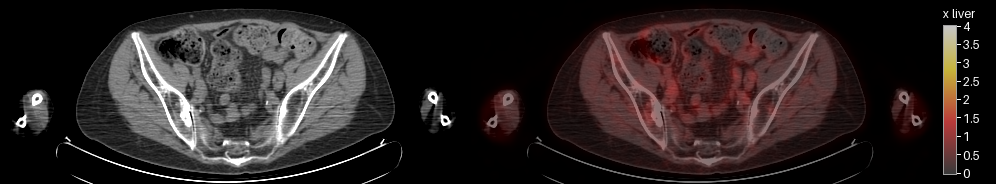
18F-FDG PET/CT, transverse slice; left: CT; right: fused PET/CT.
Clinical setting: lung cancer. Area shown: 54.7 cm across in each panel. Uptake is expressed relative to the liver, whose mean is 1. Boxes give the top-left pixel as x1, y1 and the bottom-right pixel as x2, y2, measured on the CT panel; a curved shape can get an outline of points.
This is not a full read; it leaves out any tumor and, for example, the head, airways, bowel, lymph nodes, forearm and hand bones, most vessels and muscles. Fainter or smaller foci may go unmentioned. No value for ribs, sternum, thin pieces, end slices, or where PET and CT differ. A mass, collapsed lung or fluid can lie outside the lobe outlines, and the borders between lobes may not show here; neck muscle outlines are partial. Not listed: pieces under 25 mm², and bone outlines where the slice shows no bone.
The slice passes through the pelvis.
Outlined structures:
Left iliac artery: x1=277 y1=72 x2=284 y2=79
Right iliac artery: x1=187 y1=71 x2=199 y2=81
Left iliac vein: x1=274 y1=79 x2=282 y2=89
Right iliac vein: x1=189 y1=79 x2=193 y2=86
Left gluteus maximus: outline 346,105 350,105 353,111 343,126 277,155 281,148; mean uptake 0.3 times the liver's
Right gluteus maximus: outline 121,107 134,111 187,145 203,159 197,160 138,133 121,114; mean uptake 0.3 times the liver's
Left gluteus medius: outline 353,49 359,52 362,62 363,79 360,89 353,96 305,123 319,97 346,69; mean uptake 0.3 times the liver's
Right gluteus medius: outline 119,50 125,53 130,78 162,112 167,125 155,122 140,111 121,103 114,96 110,75 113,58; mean uptake 0.4 times the liver's
Left gluteus minimus: outline 346,42 350,43 352,49 341,72 316,96 315,93 331,73 340,48
Right gluteus minimus: outline 128,43 132,44 139,69 157,100 142,87 132,73 127,60
Left iliopsoas: outline 331,39 334,42 315,69 300,83 290,87 282,74 284,65 290,61 300,64 306,62; mean uptake 0.3 times the liver's
Right iliopsoas: x1=148 y1=47 x2=188 y2=89; mean uptake 0.4 times the liver's
Left ilium: outline 344,33 346,37 330,74 312,95 294,132 281,142 277,125 285,97 310,77 338,37; mean uptake 0.3 times the liver's
Right ilium: outline 132,33 138,34 160,76 188,104 192,146 177,135 158,94 145,78; mean uptake 0.5 times the liver's
Sacrum: outline 190,106 196,113 198,119 195,123 201,127 207,145 221,146 226,140 261,145 271,136 277,112 278,143 267,157 253,157 238,165 224,159 206,158 194,146 194,123; mean uptake 0.2 times the liver's